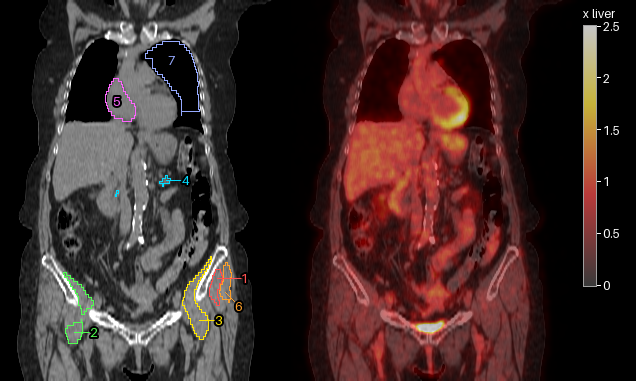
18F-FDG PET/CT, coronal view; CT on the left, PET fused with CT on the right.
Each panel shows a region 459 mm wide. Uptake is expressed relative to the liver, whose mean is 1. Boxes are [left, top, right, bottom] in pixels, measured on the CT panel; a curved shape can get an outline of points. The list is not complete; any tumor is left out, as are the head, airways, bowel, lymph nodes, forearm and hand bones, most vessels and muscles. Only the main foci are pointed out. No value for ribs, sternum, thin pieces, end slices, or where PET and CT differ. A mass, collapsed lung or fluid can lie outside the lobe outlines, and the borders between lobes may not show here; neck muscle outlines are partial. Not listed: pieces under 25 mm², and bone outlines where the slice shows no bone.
The plane lies in the middle of the trunk.
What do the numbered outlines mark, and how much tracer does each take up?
1: left gluteus minimus, mean uptake 0.4 times the liver's
2: right iliopsoas, mean uptake 0.5 times the liver's
3: left iliopsoas, mean uptake 0.4 times the liver's
4: pancreas
5: right atrium, mean uptake 0.8 times the liver's
6: left gluteus medius, mean uptake 0.4 times the liver's
7: left upper lobe, mean uptake 0.2 times the liver's
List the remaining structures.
Urinary bladder: [125, 322, 152, 330]; peak above 2.5 times the liver's mean, the top of the scale
Right kidney: [89, 194, 96, 199]
Liver: [52, 122, 132, 202]; mean uptake on this slice 1.0 times the whole liver's mean
Left lower lobe: [176, 112, 202, 130]
Right lower lobe: [76, 109, 109, 121]
Right middle lobe: [67, 75, 111, 121]; mean uptake 0.3 times the liver's
Right upper lobe: [75, 41, 118, 77]; mean uptake 0.3 times the liver's
Spleen: [201, 156, 205, 161]
Stomach: [143, 131, 176, 165]; mean uptake 1.1 times the liver's
Myocardium: outline 152,91 162,91 163,94 169,94 176,103 174,121 168,124 167,127 158,127 157,130 141,127 138,121 138,109 143,121 148,122 149,125 159,125 160,122 166,122 169,118 171,103 167,99 161,99 160,96 151,96; peak uptake 2.5 times the liver's mean
Left ventricle: [138, 94, 170, 124]; mean uptake 1.0 times the liver's
Aorta: [132, 156, 148, 233] and [119, 53, 144, 99]; mean uptake 0.9 times the liver's
Left common iliac artery: [138, 234, 142, 243]
Left external iliac or femoral artery: [176, 290, 181, 299]
Right common iliac artery: [124, 234, 137, 249]
Right external iliac or femoral artery: [94, 294, 98, 299]
Left external iliac or femoral vein: [173, 297, 179, 308]
Right external iliac or femoral vein: [94, 297, 101, 308]
Inferior vena cava: [113, 156, 131, 233] and [113, 119, 126, 130]; mean uptake 0.8 times the liver's
Pulmonary artery: [138, 66, 154, 83]; mean uptake 0.9 times the liver's
Right gluteus medius: [38, 281, 50, 314]
Right gluteus minimus: [48, 272, 61, 308]; mean uptake 0.5 times the liver's
Left ilium: outline 218,247 224,247 227,255 216,265 208,281 205,296 202,299 195,299 199,284 208,271; mean uptake 0.4 times the liver's
Left pubic bone: outline 167,312 181,312 181,314 176,321 164,324 163,327 156,330 145,346 143,343 138,343 138,334 141,331 146,331 147,328 152,328 160,319 164,319; mean uptake 0.5 times the liver's
Right ilium: outline 46,253 48,256 52,256 58,271 66,278 71,289 74,290 77,297 77,305 68,302 64,290 59,281 56,280 53,272 42,264 43,256; mean uptake 0.5 times the liver's
Right acetabulum and pubic bone: outline 90,309 95,309 96,312 105,312 109,319 114,319 122,328 134,331 137,343 128,343 126,337 119,333 118,330 114,330 113,327 105,327 104,324 98,324 97,321 92,321 89,314; mean uptake 0.6 times the liver's
Left clavicle: [144, 25, 156, 40]; mean uptake 0.5 times the liver's
Right clavicle: [121, 25, 129, 36]
Sternum: [122, 37, 134, 43]
Right ribs: [105, 31, 110, 40] and [77, 56, 80, 61] and [71, 69, 74, 74] and [67, 81, 70, 86] and [64, 94, 67, 99] and [61, 103, 66, 115] and [58, 125, 62, 133] and [54, 144, 56, 152]
Left ribs: [166, 34, 171, 40] and [198, 69, 202, 74] and [199, 81, 203, 86] and [200, 94, 203, 99] and [200, 106, 203, 115] and [203, 125, 206, 133] and [206, 147, 208, 152]